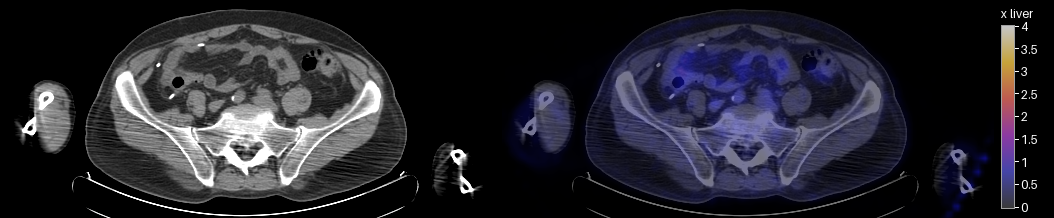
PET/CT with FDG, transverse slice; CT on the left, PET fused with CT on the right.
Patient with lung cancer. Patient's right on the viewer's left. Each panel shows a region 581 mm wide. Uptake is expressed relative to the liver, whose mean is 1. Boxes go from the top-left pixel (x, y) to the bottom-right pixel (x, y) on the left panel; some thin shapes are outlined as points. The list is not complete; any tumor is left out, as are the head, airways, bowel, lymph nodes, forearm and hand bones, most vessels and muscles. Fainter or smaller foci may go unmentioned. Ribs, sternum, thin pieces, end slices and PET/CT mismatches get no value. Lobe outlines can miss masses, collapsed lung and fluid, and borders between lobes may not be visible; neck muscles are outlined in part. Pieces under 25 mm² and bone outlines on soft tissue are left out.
The slice passes through the pelvis.
Left iliac artery: (258, 88) to (270, 96). Right iliac artery: (232, 90) to (243, 101). The left iliac vein is at (252, 94) to (276, 110). The right iliac vein is at (209, 100) to (221, 111). Left deep back muscles (250, 165) to (276, 189): mean uptake 0.3 times the liver's. Right deep back muscles, (216, 166) to (241, 189), mean uptake 0.3 times the liver's. The right gluteus maximus is at (165, 171) to (195, 188). The left gluteus medius is at outline (369, 115) (374, 115) (376, 122) (371, 134) (362, 143) (319, 170) (305, 169) (308, 159) (324, 142), mean uptake 0.2 times the liver's. Right gluteus medius outline (115, 109) (125, 112) (172, 144) (186, 159) (187, 168) (178, 169) (123, 140) (115, 127): mean uptake 0.3 times the liver's. Left psoas (281, 88) to (309, 113): mean uptake 0.3 times the liver's. The left iliacus is at outline (355, 97) (355, 102) (349, 111) (336, 121) (320, 126) (309, 126) (305, 123) (306, 120) (316, 116) (329, 116). Right iliopsoas (157, 92) to (205, 125): mean uptake 0.3 times the liver's. Left ilium outline (368, 81) (373, 82) (379, 91) (377, 110) (328, 134) (306, 156) (296, 176) (288, 184) (282, 183) (280, 167) (300, 138) (302, 127) (319, 129) (338, 121) (357, 102): mean uptake 0.2 times the liver's. Right ilium outline (127, 71) (132, 76) (141, 102) (154, 117) (171, 126) (190, 129) (193, 139) (212, 166) (211, 186) (197, 178) (187, 157) (168, 135) (123, 106) (116, 80): mean uptake 0.2 times the liver's. Sacrum (193, 113) to (300, 174): mean uptake 0.4 times the liver's.